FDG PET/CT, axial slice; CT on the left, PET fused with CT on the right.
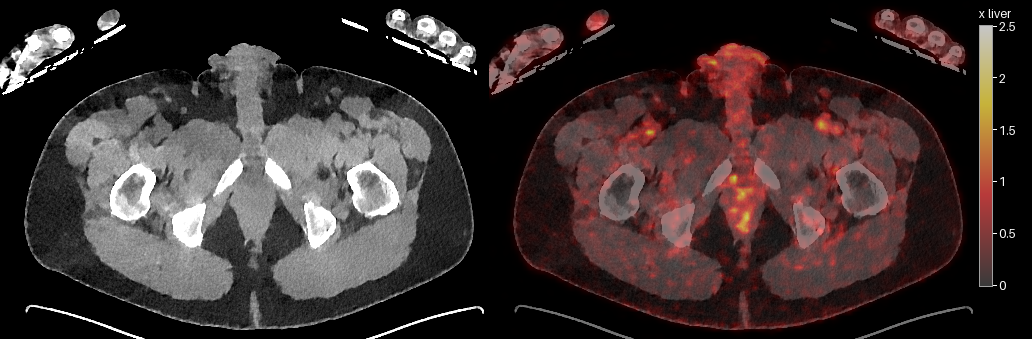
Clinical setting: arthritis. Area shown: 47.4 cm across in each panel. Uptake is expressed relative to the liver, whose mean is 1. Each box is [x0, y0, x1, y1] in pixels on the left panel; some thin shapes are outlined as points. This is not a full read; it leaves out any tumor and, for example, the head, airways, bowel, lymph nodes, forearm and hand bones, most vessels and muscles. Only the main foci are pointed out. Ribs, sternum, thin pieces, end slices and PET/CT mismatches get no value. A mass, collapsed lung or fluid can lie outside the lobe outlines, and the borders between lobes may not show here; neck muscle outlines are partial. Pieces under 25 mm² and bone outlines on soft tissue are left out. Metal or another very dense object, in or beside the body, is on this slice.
The slice passes through the pelvis.
The left gluteus maximus is at [278, 211, 413, 295], mean uptake 0.2 times the liver's. Right gluteus maximus, [91, 219, 230, 297], mean uptake 0.2 times the liver's. The left iliopsoas is at [343, 138, 367, 160], mean uptake 0.3 times the liver's. Right iliopsoas: [138, 147, 156, 163]. Left ischium [304, 203, 335, 248]: mean uptake 0.3 times the liver's. Left inferior pubic (ischiopubic) ramus, [264, 155, 292, 194], mean uptake 0.1 times the liver's. Right ischium, [172, 204, 205, 248], mean uptake 0.3 times the liver's. Right inferior pubic (ischiopubic) ramus, outline 238,158 241,161 240,173 226,188 213,197 222,174, mean uptake 0.2 times the liver's. Left femur, [347, 161, 398, 216], mean uptake 0.1 times the liver's. Right femur, [109, 163, 155, 220], mean uptake 0.1 times the liver's.